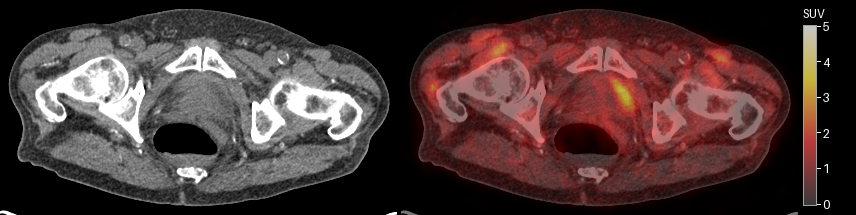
18F-FDG PET/CT, transverse slice; left: CT; right: fused PET/CT.
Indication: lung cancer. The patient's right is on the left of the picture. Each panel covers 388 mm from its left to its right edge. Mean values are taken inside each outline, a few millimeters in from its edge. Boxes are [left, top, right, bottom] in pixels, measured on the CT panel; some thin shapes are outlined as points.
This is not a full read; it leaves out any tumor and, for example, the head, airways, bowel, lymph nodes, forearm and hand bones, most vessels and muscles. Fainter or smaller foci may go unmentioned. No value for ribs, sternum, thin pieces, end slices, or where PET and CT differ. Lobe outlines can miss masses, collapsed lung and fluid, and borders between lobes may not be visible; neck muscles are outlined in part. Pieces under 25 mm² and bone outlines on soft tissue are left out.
The slice passes through the pelvis.
Urinary bladder at [213, 81, 231, 107]. The left femoral artery is at [278, 51, 288, 63]. Right femoral artery: [120, 35, 129, 45]. The left femoral vein is at [266, 52, 276, 62]. Right femoral vein at [132, 38, 143, 48]. The left gluteus maximus is at [207, 146, 343, 190], SUVmean 0.6. Right gluteus maximus [50, 134, 165, 188]: SUVmean 0.8. The left iliopsoas is at [292, 60, 322, 85], SUVmean 1.7. Right iliopsoas [86, 37, 114, 53]: SUVmean 2.2. The left acetabulum and ischium are at [250, 100, 283, 142], SUVmean 1.1. Left pubic bone [203, 47, 234, 77]: SUVmean 1.2. Right hip bone around the acetabulum [100, 80, 143, 140]: SUVmean 1.0. The right pubic bone is at [166, 46, 200, 73], SUVmean 1.3. Sacrum: [177, 168, 206, 182]. Left femur [268, 77, 362, 139]: SUVmean 0.7. Right femur [35, 56, 128, 120]: SUVmean 0.7.